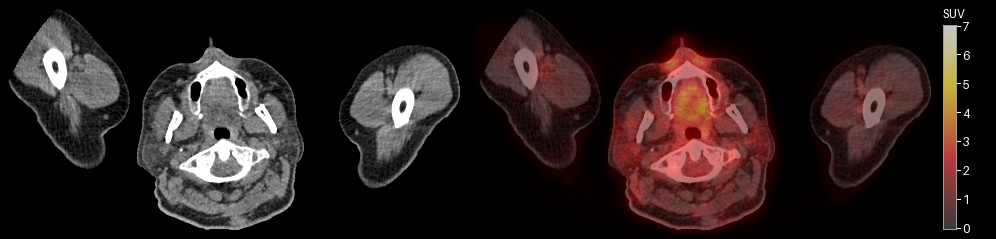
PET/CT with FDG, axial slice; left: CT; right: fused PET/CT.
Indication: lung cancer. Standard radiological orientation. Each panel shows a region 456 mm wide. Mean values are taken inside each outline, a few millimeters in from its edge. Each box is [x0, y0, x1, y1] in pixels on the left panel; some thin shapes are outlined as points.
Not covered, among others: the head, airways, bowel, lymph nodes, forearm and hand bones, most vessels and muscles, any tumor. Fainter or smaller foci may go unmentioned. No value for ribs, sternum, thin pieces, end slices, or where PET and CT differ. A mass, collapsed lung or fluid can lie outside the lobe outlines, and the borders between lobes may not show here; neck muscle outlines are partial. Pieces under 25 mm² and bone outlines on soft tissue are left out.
Level of the upper cervical spine.
Left humerus, [392, 87, 413, 127], SUVmean 0.6. Right humerus [44, 47, 66, 89]: SUVmean 0.7. Cervical vertebrae (parts of two levels) outline 220,141 266,150 268,157 257,160 257,153 252,152 251,163 242,176 223,182 212,182 196,172 180,168 197,153 and [218, 147, 228, 159]: SUVmean 2.1.